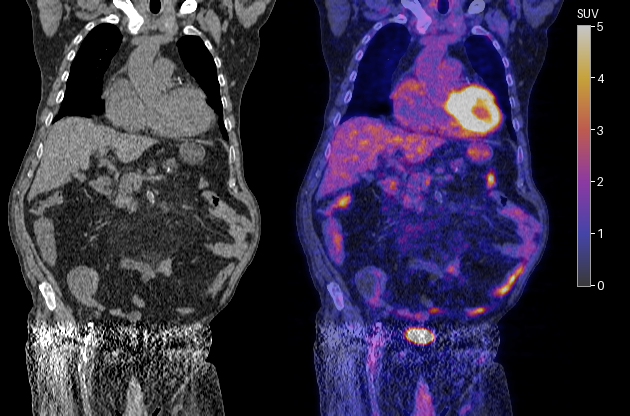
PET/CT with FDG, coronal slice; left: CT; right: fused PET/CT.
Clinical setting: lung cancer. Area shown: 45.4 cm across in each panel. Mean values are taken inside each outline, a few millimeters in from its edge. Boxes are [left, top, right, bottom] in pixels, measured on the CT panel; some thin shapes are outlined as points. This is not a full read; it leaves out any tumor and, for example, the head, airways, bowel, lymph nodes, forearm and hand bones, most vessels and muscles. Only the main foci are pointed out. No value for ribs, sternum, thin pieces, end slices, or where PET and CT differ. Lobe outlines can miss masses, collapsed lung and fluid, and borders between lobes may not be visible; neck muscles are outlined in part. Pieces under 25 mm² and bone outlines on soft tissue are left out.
The plane lies in the middle of the trunk.
| Structure | Location | Uptake |
|---|---|---|
| urinary bladder | [117, 328, 145, 344] | peak over SUV 5, where the scale ends |
| liver | [26, 118, 155, 201] | SUVmean about 2.2 |
| right lower lobe | [75, 112, 89, 117] and [54, 114, 62, 121] | - |
| right middle lobe | [59, 73, 103, 115] | SUVmean about 0.5 |
| left upper lobe | outline 184,36 199,37 212,56 221,103 221,119 227,138 224,138 218,125 221,119 218,112 209,106 207,102 209,97 181,59 178,41 | SUVmean about 0.6 |
| right upper lobe | [70, 24, 121, 74] | SUVmean about 0.6 |
| pancreas | [112, 174, 135, 209] and [162, 157, 177, 171] and [129, 172, 133, 173] | SUVmean about 1.4 |
| stomach | [179, 142, 204, 164] | SUVmean about 2.4 |
| left thyroid lobe | [159, 2, 169, 16] | - |
| right thyroid lobe | [142, 4, 154, 18] | - |
| myocardium | [155, 84, 213, 134] | over SUV 5, where the scale ends |
| right atrium | [106, 77, 147, 130] | SUVmean about 1.9 |
| left ventricle | [171, 92, 205, 128] and [158, 96, 164, 106] | SUVmean about 5.0 |
| right ventricle | [141, 109, 183, 136] | SUVmean about 2.1 |
| aorta | [128, 39, 158, 102] | SUVmean about 1.7 |
| right external iliac or femoral artery | [78, 322, 92, 342] | - |
| right femoral artery | [80, 347, 85, 364] | - |
| right femoral vein | [89, 341, 93, 355] | - |
| portal and splenic vein | [128, 174, 166, 181] and [95, 148, 105, 156] | SUVmean about 1.7 |
| pulmonary artery | [153, 58, 172, 80] | SUVmean about 1.8 |
| right iliopsoas | [55, 302, 74, 327] | SUVmean about 0.8 |
| right ilium | [38, 281, 55, 310] | SUVmean about 1.2 |
| left clavicle | [181, 0, 196, 14] | SUVmean about 0.7 |
| right clavicle | [113, 0, 142, 33] | SUVmean about 1.2 |
| right ribs | [101, 15, 117, 21] and [85, 22, 92, 29] and [73, 36, 80, 42] and [67, 51, 74, 59] and [61, 71, 67, 80] and [56, 90, 62, 102] and [45, 112, 52, 125] and [37, 142, 42, 156] | - |
| left ribs | [183, 26, 199, 33] and [205, 41, 211, 48] and [214, 58, 219, 66] and [218, 75, 224, 85] and [221, 97, 226, 106] and [225, 118, 230, 130] and [230, 146, 234, 158] | - |
There is also increased uptake at [200, 174, 204, 181], [222, 275, 226, 282], [213, 287, 219, 291], [52, 199, 56, 205] and [189, 309, 194, 310] (brightest of these: peak over SUV 5, where the scale ends), outside the named organs.